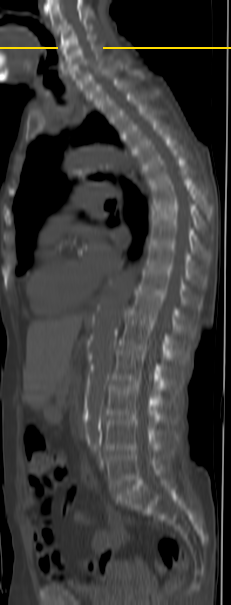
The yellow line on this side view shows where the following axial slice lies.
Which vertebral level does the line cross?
The slice is at C4.
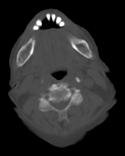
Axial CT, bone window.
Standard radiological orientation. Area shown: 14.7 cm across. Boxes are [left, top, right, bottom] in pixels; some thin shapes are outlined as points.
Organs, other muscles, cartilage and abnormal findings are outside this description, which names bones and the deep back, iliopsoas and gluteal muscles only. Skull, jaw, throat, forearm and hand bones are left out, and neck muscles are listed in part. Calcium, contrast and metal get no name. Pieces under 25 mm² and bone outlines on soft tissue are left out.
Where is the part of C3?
At [51, 84, 60, 87].
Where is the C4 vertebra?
At [39, 85, 81, 112].
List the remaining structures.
Part of C5: [59, 98, 74, 122]